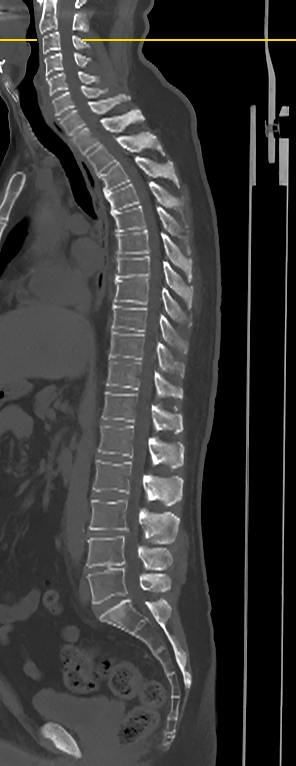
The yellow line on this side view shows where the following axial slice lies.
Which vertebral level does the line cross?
The slice is at C3.
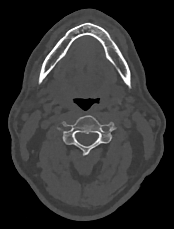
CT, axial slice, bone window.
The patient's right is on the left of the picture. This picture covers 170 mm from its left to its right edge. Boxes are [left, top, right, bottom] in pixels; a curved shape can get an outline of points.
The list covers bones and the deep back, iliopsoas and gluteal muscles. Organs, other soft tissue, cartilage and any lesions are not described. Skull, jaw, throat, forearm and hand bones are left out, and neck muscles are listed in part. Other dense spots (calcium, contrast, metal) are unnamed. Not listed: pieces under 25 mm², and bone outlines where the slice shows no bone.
C3 vertebra: [56, 115, 118, 158].